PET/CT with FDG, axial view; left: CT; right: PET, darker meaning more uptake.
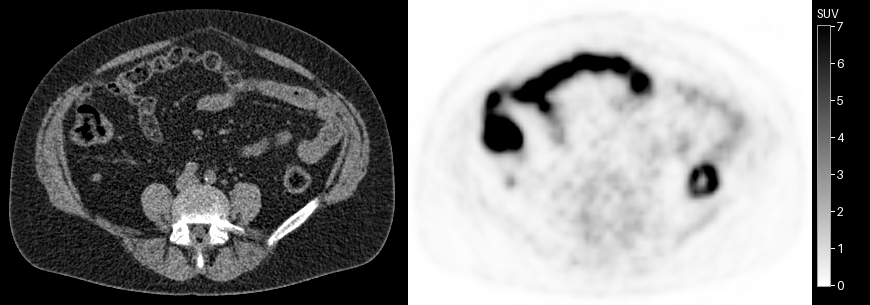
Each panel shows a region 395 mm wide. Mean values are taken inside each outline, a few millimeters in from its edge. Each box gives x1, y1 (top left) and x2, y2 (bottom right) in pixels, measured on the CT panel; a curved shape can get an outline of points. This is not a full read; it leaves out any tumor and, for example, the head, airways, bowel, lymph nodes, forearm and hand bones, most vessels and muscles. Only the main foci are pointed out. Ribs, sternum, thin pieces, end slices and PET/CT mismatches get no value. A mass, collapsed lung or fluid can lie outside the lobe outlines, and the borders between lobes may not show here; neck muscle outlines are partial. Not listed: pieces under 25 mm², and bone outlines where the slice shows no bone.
Lower abdomen, at the iliac crests.
Structures:
- Left common iliac artery: x1=204 y1=171 x2=215 y2=183
- Right common iliac artery: x1=184 y1=161 x2=197 y2=174
- Left common iliac vein: x1=190 y1=177 x2=200 y2=185
- Right common iliac vein: x1=176 y1=174 x2=189 y2=190
- Left deep back muscles: x1=208 y1=243 x2=263 y2=279; SUVmean 0.7
- Right deep back muscles: x1=132 y1=240 x2=194 y2=277; SUVmean 0.7
- Left psoas: x1=232 y1=183 x2=258 y2=220; SUVmean 0.8
- Right psoas: x1=144 y1=184 x2=171 y2=220; SUVmean 0.9
- Left ilium: outline 316,197 317,207 297,227 279,237 272,245 267,244 268,238 285,220; SUVmean 1.4
- Vertebrae (parts of two levels): x1=170 y1=212 x2=243 y2=240 and x1=176 y1=235 x2=189 y2=244 and x1=212 y1=235 x2=223 y2=244 and x1=198 y1=254 x2=203 y2=265; SUVmean 1.8
There is also increased uptake at x1=74 y1=53 x2=243 y2=153 and x1=281 y1=162 x2=310 y2=196 (brightest of these: peak above SUV 7, the top of the scale), outside the named organs.